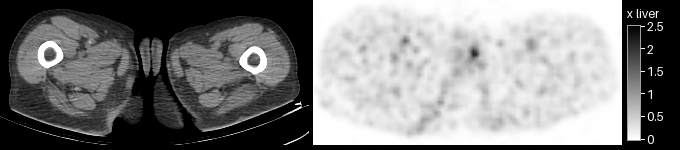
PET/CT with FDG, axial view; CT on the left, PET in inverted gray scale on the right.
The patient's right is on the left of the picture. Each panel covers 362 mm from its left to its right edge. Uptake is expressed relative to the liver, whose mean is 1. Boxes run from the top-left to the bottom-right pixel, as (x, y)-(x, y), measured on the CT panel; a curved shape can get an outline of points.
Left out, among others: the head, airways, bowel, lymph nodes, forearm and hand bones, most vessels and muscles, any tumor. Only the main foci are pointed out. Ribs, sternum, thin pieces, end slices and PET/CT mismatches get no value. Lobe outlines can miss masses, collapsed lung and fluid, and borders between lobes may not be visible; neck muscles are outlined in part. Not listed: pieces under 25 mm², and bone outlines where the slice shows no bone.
Upper thighs.
[{"structure": "left gluteus maximus", "location": "(224, 86)-(256, 109)", "uptake": "mean uptake 0.3 times the liver's"}, {"structure": "right gluteus maximus", "location": "(50, 91)-(70, 110)"}, {"structure": "left femur", "location": "(240, 46)-(266, 73)", "uptake": "mean uptake 0.3 times the liver's"}, {"structure": "right femur", "location": "(37, 41)-(62, 67)", "uptake": "mean uptake 0.4 times the liver's"}]